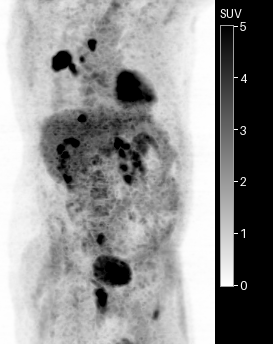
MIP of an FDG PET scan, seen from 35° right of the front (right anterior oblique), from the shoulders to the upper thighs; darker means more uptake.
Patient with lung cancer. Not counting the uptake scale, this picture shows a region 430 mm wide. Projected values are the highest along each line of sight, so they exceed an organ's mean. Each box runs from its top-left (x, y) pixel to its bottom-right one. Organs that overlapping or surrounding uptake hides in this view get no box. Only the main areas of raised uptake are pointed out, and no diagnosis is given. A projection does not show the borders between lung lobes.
Organs that stand out:
Heart: (87, 68) to (159, 113); peak above SUV 5, the top of the scale
Liver: (37, 104) to (149, 195); projected value about SUV 3.2
Right kidney: (49, 131) to (88, 195); peak above SUV 5, the top of the scale
Left kidney: (107, 131) to (150, 192); peak above SUV 5, the top of the scale
Urinary bladder: (92, 256) to (132, 288); peak above SUV 5, the top of the scale
Focal uptake in the right lung field, in or next to the right lower lobe, at (51, 50) to (77, 75): peak above SUV 5, the top of the scale. Focal uptake over the spine, at (77, 113) to (87, 122): peak above SUV 5, the top of the scale. There is a focus of increased uptake in the chest, right of the midline (peak above SUV 5, the top of the scale), at (87, 38) to (97, 51). There is a focus of increased uptake over the pulmonary artery (peak above SUV 5, the top of the scale), at (79, 56) to (85, 62).
Further areas of uptake project over the abdomen or pelvis at (94, 286) to (108, 309), (133, 136) to (146, 153), (95, 232) to (105, 245), (131, 149) to (140, 161), (137, 160) to (144, 171) and (142, 133) to (152, 141); brightest of these: peak above SUV 5, the top of the scale.